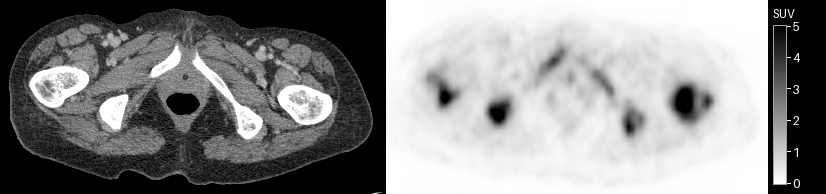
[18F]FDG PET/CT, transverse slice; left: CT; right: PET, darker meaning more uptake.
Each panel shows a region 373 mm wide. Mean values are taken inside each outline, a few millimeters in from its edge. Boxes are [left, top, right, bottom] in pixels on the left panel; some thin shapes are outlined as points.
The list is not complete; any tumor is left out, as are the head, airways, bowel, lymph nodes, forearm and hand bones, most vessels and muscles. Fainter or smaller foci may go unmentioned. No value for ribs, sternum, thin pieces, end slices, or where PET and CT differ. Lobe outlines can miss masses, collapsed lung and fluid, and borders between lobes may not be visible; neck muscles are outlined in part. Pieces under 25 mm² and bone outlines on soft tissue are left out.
The slice passes through the pelvis.
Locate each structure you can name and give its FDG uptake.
Left gluteus maximus, [206, 128, 322, 161], SUVmean 0.6. Right gluteus maximus [59, 116, 159, 153]: SUVmean 0.6. Left iliopsoas [277, 67, 295, 84]: SUVmean 1.1. Right iliopsoas, [74, 45, 96, 66], SUVmean 0.6. Left ischium and pubic bone outline 195,52 225,82 238,104 262,118 257,134 251,138 240,134 235,110 193,65: SUVmean 2.9. The right ischium is at [100, 95, 126, 129], SUVmean 4.6. Right pubic bone: [150, 46, 180, 77]. The left femur is at [278, 85, 331, 124], SUVmean 2.6 away from the focus. The right femur is at [30, 66, 89, 107], SUVmean 1.4 away from the focus.
There is a focus of increased uptake in the left femur (peak above SUV 5, the top of the scale), at [290, 89, 305, 112]. A focus of increased uptake lies in the right femur, at [55, 92, 63, 102]; peak above SUV 5, the top of the scale.